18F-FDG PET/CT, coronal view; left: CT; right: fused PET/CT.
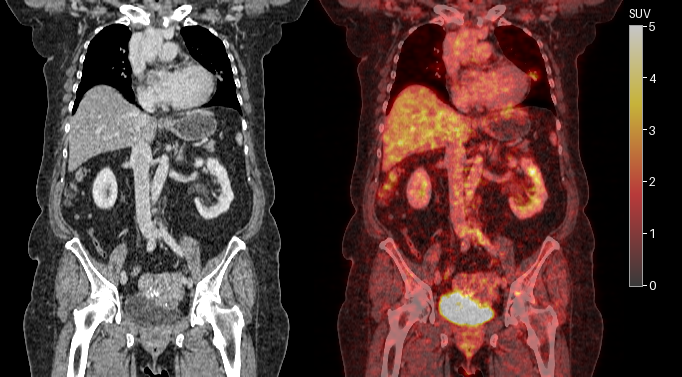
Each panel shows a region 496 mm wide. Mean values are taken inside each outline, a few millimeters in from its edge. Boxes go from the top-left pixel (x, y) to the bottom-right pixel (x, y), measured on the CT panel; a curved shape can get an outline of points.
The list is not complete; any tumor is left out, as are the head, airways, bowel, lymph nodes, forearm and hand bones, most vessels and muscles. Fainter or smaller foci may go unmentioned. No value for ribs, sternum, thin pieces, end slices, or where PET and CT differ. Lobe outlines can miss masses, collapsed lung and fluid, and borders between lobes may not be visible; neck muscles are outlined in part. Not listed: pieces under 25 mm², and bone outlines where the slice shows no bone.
The plane lies in the middle of the trunk.
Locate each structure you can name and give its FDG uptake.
The left adrenal gland is at (174, 141) to (182, 158). The urinary bladder is at (124, 294) to (178, 322), peak over SUV 5, where the scale ends. Left kidney (193, 158) to (232, 218): SUVmean about 2.5, similar to the liver. The right kidney is at (92, 167) to (117, 209), SUVmean about 2.1, below the liver. The liver is at (68, 86) to (156, 172) and (195, 111) to (210, 113), SUVmean about 2.6. Left lower lobe (204, 83) to (239, 112): SUVmean about 0.2, well below the liver. The right lower lobe is at outline (83, 69) (95, 71) (114, 79) (120, 84) (130, 86) (133, 92) (133, 102) (129, 102) (123, 97) (116, 87) (106, 83) (97, 83) (82, 94) (74, 112) (71, 112) (76, 98) (76, 90) (81, 82), SUVmean about 0.6, well below the liver. Right middle lobe (83, 58) to (130, 85): SUVmean about 0.7, well below the liver. The left upper lobe is at (181, 26) to (233, 85), SUVmean about 0.6, well below the liver. Right upper lobe, (85, 24) to (130, 63), SUVmean about 0.5, well below the liver. Pancreas at (205, 141) to (213, 149). The spleen is at (235, 131) to (241, 143). Stomach, (164, 113) to (215, 140), SUVmean about 1.1, below the liver. Left thyroid lobe at (153, 4) to (160, 10). The myocardium is at outline (181, 64) (197, 64) (206, 69) (213, 77) (213, 91) (210, 97) (206, 102) (191, 110) (175, 110) (170, 105) (171, 103) (173, 105) (186, 105) (199, 99) (206, 89) (206, 83) (204, 77) (197, 70) (176, 72) (176, 69), SUVmean about 1.4, below the liver. The left atrium is at (148, 73) to (175, 102), SUVmean about 2.0, below the liver. Right atrium (139, 88) to (150, 104): SUVmean about 1.9, below the liver. The left ventricle is at (170, 71) to (205, 104), SUVmean about 1.8, below the liver. The aorta is at (151, 154) to (168, 202) and (140, 32) to (162, 61), SUVmean about 1.9, below the liver. Left iliac artery outline (161, 223) (166, 229) (166, 232) (178, 244) (178, 247) (181, 249) (181, 256) (165, 241) (164, 234) (160, 228) and (181, 278) to (186, 282): SUVmean about 2.0, below the liver. Right iliac artery at (146, 238) to (154, 250) and (120, 270) to (124, 277). The left common iliac vein is at (151, 227) to (163, 239). Left iliac vein: (184, 278) to (192, 286). Right common iliac vein: (141, 227) to (150, 237). The right iliac vein is at (120, 276) to (127, 284). Inferior vena cava (130, 137) to (150, 228) and (137, 99) to (154, 130): SUVmean about 1.9, below the liver. Portal and splenic vein at (200, 137) to (207, 142). The pulmonary artery is at (157, 43) to (176, 61), SUVmean about 2.1, below the liver. Left gluteus medius (231, 249) to (253, 301): SUVmean about 1.1. Right gluteus medius, (55, 259) to (75, 307), SUVmean about 1.0. Left gluteus minimus, (220, 266) to (232, 305), SUVmean about 1.2. Right gluteus minimus, (75, 259) to (87, 299), SUVmean about 0.9. The left iliopsoas is at (181, 234) to (225, 280), SUVmean about 1.0. Right iliopsoas (87, 244) to (126, 282): SUVmean about 1.0. Left ilium and acetabulum, outline (232, 236) (239, 238) (245, 247) (240, 248) (231, 257) (222, 274) (219, 290) (217, 291) (219, 303) (214, 303) (213, 301) (203, 303) (197, 311) (199, 318) (203, 322) (192, 325) (190, 323) (190, 315) (192, 314) (196, 287) (199, 281) (210, 274) (222, 262), SUVmean about 1.4. Left inferior pubic (ischiopubic) ramus and ischium at (176, 334) to (183, 346). Right ilium and acetabulum outline (74, 236) (77, 238) (91, 265) (103, 278) (114, 285) (119, 309) (118, 322) (115, 320) (117, 313) (107, 301) (91, 297) (91, 283) (83, 264) (70, 248) (65, 247) (66, 242) (69, 242): SUVmean about 1.4. Right inferior pubic (ischiopubic) ramus at (126, 334) to (132, 346). Left clavicle, (171, 6) to (190, 20) and (164, 17) to (168, 25), SUVmean about 0.8. Right clavicle (120, 6) to (148, 23): SUVmean about 1.1. Left femur (196, 300) to (242, 376): SUVmean about 1.1. Right femur, (67, 296) to (114, 376), SUVmean about 0.9. The right ribs are at (116, 17) to (128, 25) and (95, 28) to (101, 33) and (84, 41) to (89, 48) and (80, 54) to (84, 63) and (76, 71) to (80, 78) and (73, 84) to (77, 91) and (69, 101) to (72, 110) and (65, 122) to (68, 130) and (63, 148) to (66, 157). Left ribs at (184, 19) to (195, 25) and (210, 28) to (216, 35) and (223, 39) to (227, 48) and (228, 54) to (232, 61) and (232, 68) to (236, 74) and (235, 79) to (239, 87) and (237, 94) to (241, 104) and (242, 120) to (246, 128) and (245, 144) to (246, 153).
Increased uptake in or close to the left kidney lies at (216, 171) to (220, 173); peak SUV 4.7 in this picture.